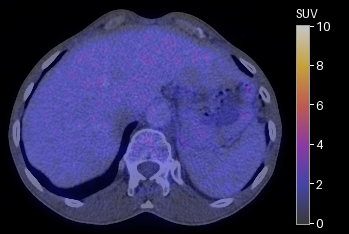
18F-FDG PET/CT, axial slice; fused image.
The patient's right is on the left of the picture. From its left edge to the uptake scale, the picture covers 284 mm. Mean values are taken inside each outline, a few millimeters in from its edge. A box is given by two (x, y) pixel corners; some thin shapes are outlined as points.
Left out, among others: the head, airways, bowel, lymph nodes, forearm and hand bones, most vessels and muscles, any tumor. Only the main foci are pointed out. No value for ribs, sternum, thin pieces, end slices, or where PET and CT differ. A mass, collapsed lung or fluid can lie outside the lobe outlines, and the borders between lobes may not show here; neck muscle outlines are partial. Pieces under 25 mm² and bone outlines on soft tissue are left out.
Lower chest and upper abdomen.
Liver, (22, 25)-(240, 187), SUVmean about 2.0. Left lower lobe: (238, 62)-(248, 72). Right lower lobe: outline (132, 124) (114, 177) (105, 186) (83, 197) (70, 198) (53, 192) (27, 166) (34, 168) (59, 190) (69, 190) (102, 178) (118, 157) (124, 133). Spleen, (183, 122)-(265, 197), SUVmean about 1.7. Stomach (179, 81)-(252, 147): SUVmean about 1.8. Aorta (146, 104)-(171, 126): SUVmean about 2.0. Inferior vena cava, (115, 104)-(135, 121), SUVmean about 1.3. Left deep back muscles (156, 190)-(208, 220): SUVmean about 0.7. Right deep back muscles (87, 187)-(140, 217): SUVmean about 0.7. The vertebrae (parts of two levels) are at (124, 128)-(172, 195) and (143, 201)-(152, 207), SUVmean about 2.0. The right ribs are at (42, 53)-(58, 67) and (24, 84)-(32, 100) and (13, 121)-(18, 144) and (26, 168)-(41, 189) and (66, 198)-(82, 206). Left ribs: (240, 59)-(254, 72) and (260, 87)-(269, 101) and (269, 121)-(274, 138) and (252, 167)-(266, 187) and (212, 199)-(231, 206).